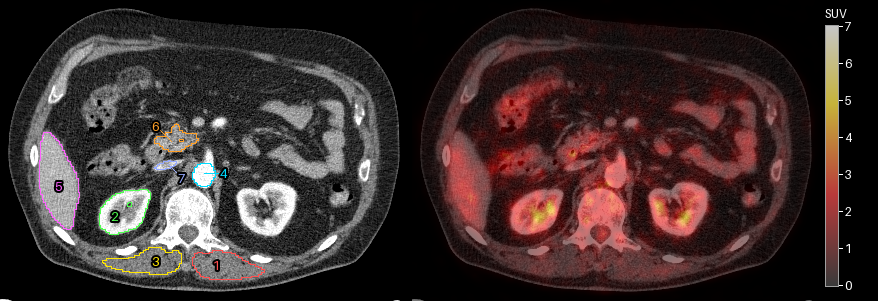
FDG PET/CT, axial view; CT on the left, PET fused with CT on the right.
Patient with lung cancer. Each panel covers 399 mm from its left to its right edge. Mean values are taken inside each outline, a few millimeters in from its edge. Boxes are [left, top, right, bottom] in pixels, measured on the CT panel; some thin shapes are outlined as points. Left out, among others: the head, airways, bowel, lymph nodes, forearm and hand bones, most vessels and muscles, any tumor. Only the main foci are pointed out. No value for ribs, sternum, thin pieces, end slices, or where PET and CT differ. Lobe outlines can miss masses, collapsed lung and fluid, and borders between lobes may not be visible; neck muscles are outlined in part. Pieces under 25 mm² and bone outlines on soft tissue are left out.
Abdomen.
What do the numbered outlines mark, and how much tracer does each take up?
1: left deep back muscles, SUVmean 0.8
2: right kidney, SUVmean 2.9
3: right deep back muscles, SUVmean 0.7
4: aorta, SUVmean 2.0
5: liver, SUVmean 1.7
6: pancreas, SUVmean 1.8
7: inferior vena cava
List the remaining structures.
Left adrenal gland: [237, 166, 248, 169]
Left kidney: [237, 183, 296, 236]; SUVmean 2.4
Vertebra: [151, 189, 227, 251]; SUVmean 2.3
Right ribs: [49, 87, 62, 102] and [31, 146, 36, 165] and [54, 227, 73, 243] and [117, 246, 136, 254]
Left ribs: [359, 160, 368, 180] and [319, 237, 336, 249] and [251, 255, 270, 262]
On PET there is increased uptake at [269, 213, 276, 222], in or next to the left kidney (peak SUV 5.1 in this picture). On PET there is increased uptake at [122, 212, 131, 221] and [134, 202, 141, 213], in or next to the right kidney (brightest of these: peak SUV 5.2 in this picture).